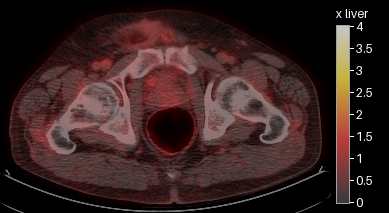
PET/CT with FDG, axial slice; fused image.
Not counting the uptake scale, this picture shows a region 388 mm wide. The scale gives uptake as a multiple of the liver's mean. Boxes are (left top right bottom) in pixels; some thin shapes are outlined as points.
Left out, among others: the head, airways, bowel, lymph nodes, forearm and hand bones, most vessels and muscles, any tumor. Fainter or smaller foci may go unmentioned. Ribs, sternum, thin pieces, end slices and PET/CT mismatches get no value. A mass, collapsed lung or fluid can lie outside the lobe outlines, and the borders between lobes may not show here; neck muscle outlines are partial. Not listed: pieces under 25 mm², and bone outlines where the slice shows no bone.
Pelvic level.
Anatomy and uptake:
- Urinary bladder: (148 71 172 84)
- Left femoral artery: (227 57 235 63)
- Right femoral artery: (92 62 99 69)
- Left femoral vein: (216 53 226 62)
- Right femoral vein: (100 59 110 70)
- Left gluteus maximus: (188 141 300 185); mean uptake 0.3 times the liver's
- Right gluteus maximus: (39 153 153 189); mean uptake 0.3 times the liver's
- Right gluteus medius: (34 131 42 141)
- Left iliopsoas: (240 61 268 94); mean uptake 0.4 times the liver's
- Right iliopsoas: (62 70 86 92); mean uptake 0.4 times the liver's
- Left hip bone around the acetabulum: (203 83 233 139); mean uptake 0.3 times the liver's
- Left pubic bone: (165 48 195 73); mean uptake 0.6 times the liver's
- Right hip bone: outline 146,49 159,50 162,61 140,77 124,77 130,126 134,135 134,141 126,144 105,133 100,127 114,117 123,104 122,94 112,79 136,58 140,50; mean uptake 0.5 times the liver's
- Coccyx or lowest sacrum: (168 172 175 177)
- Left femur: (216 77 289 143); mean uptake 0.2 times the liver's
- Right femur: (46 82 118 153); mean uptake 0.3 times the liver's